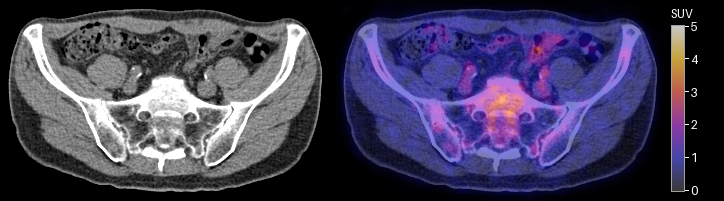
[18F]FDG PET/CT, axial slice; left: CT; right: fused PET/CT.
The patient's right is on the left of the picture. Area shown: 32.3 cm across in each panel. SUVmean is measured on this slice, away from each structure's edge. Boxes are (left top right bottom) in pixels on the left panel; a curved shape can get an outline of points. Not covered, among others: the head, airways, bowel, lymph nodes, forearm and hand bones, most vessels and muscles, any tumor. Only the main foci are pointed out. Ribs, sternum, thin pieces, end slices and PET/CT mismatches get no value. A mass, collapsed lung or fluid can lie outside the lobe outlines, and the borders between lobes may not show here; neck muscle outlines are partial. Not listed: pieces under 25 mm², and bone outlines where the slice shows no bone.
The slice passes through the pelvis.
The left iliac artery is at (205 67 213 77). Right iliac artery: (130 66 141 77). Left iliac vein, (199 80 216 95), SUVmean about 1.9. Right iliac vein: (123 78 136 92). Left deep back muscles (168 160 195 174): SUVmean about 0.7. The right deep back muscles are at (128 155 156 174), SUVmean about 0.6. Left gluteus maximus outline 284,126 286,135 272,151 236,171 214,174 214,170 230,160 245,144: SUVmean about 0.6. Right gluteus maximus outline 42,120 53,121 92,144 116,171 94,168 54,145 40,131: SUVmean about 0.7. Left gluteus medius, outline 305,53 312,58 313,79 303,103 286,119 265,126 249,139 242,140 243,130 251,116 290,82, SUVmean about 0.7. Right gluteus medius, outline 19,67 24,67 46,89 70,104 84,118 87,132 76,131 30,105 17,85 16,70, SUVmean about 0.8. Right gluteus minimus: (26 47 53 89). Left iliopsoas (213 43 286 100): SUVmean about 0.8. Right iliopsoas (48 52 126 97): SUVmean about 0.9. The left ilium is at outline 287,24 296,24 304,30 289,74 250,110 232,151 215,165 207,165 208,141 227,122 233,112 231,103 252,100 279,74 287,51, SUVmean about 1.2. Right ilium outline 37,23 42,26 42,48 53,72 74,92 102,101 102,111 121,136 121,145 118,146 121,159 111,159 97,145 82,107 46,79 30,41 23,34 26,27: SUVmean about 1.4. The sacrum is at (102 76 230 169), SUVmean about 1.7.